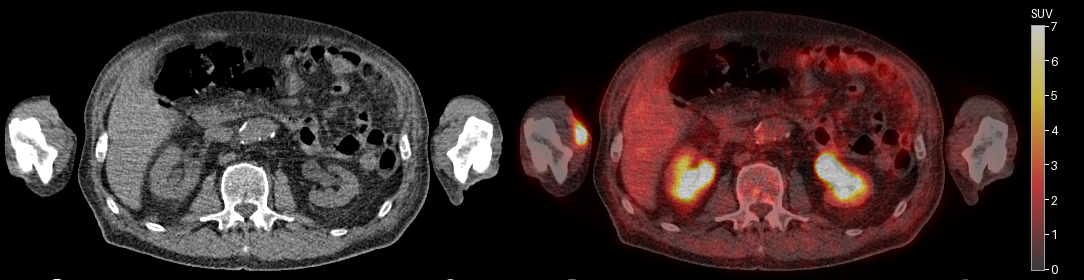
PET/CT with FDG, axial slice; left: CT; right: fused PET/CT.
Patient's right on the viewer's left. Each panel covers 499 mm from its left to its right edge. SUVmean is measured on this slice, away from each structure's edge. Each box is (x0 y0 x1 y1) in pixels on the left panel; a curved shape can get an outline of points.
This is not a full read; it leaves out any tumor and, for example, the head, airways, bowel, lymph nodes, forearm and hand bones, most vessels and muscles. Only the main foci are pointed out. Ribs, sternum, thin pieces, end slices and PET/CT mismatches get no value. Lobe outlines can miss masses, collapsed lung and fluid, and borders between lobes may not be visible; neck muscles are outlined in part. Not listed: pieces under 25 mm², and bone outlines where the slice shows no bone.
Abdomen.
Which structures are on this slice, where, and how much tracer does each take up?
Left kidney (309 165 357 207): SUVmean 4.0. Right kidney (149 146 199 197): SUVmean 6.3. Liver (106 68 159 208): SUVmean 2.1. The pancreas is at (215 106 236 121). Aorta, (238 117 277 144), SUVmean 1.7. The inferior vena cava is at (206 126 233 142), SUVmean 1.3. The left deep back muscles are at (252 223 330 258), SUVmean 1.1. Right deep back muscles (167 225 240 256): SUVmean 1.1. Left psoas, (274 171 293 208), SUVmean 0.7. Right psoas, (194 175 219 211), SUVmean 1.1. The left humerus is at (447 116 491 181), SUVmean 0.3. Right humerus (10 118 56 181): SUVmean 0.4. The vertebra is at (200 163 293 230), SUVmean 1.6. Right ribs at (97 134 106 157) and (107 198 117 213) and (146 223 163 230). Left ribs at (400 135 410 157) and (380 202 391 214) and (332 229 347 234).
On PET there is increased uptake at (299 153 350 200), in or next to the left kidney (peak above SUV 7, the top of the scale). Increased uptake in or close to the right kidney lies at (158 157 199 201); peak above SUV 7, the top of the scale.
There is increased uptake outside the named organs at (60 122 72 144) (peak above SUV 7, the top of the scale).